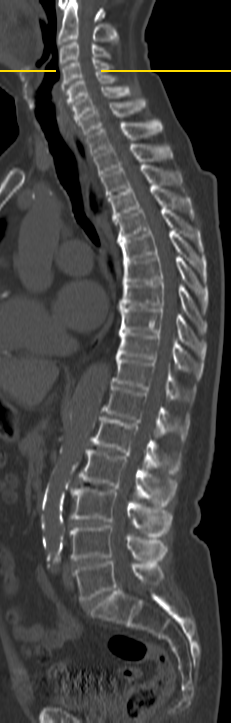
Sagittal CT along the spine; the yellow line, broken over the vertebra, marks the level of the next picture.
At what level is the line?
The slice is at C4.
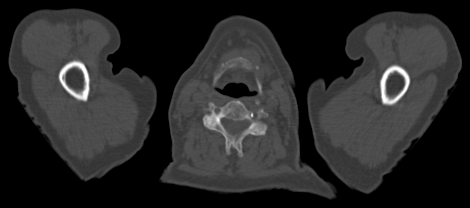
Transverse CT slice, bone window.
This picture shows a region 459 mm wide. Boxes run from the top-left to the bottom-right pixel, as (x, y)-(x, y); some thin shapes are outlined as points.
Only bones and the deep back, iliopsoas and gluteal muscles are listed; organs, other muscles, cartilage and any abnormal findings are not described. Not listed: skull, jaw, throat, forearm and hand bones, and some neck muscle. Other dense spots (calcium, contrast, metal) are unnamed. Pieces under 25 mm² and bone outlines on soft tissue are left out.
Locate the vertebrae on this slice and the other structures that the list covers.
| Structure | Location |
|---|---|
| C4 vertebra | outline (233, 100) (243, 103) (252, 116) (251, 119) (222, 116) (221, 125) (230, 135) (238, 137) (252, 123) (266, 126) (263, 134) (249, 133) (241, 138) (241, 156) (234, 147) (230, 147) (227, 153) (226, 137) (220, 131) (206, 127) (202, 121) (204, 115) (210, 114) (206, 110) (209, 103) (217, 106) (214, 108) (217, 114) (219, 108) and (258, 109)-(268, 117) |
| left humerus | (379, 64)-(409, 106) |
| right humerus | (59, 59)-(89, 102) |